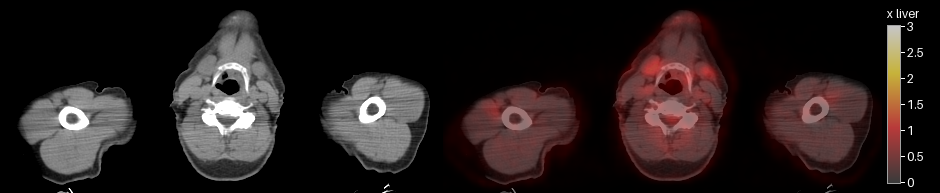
PET/CT with FDG, axial view; CT on the left, PET fused with CT on the right.
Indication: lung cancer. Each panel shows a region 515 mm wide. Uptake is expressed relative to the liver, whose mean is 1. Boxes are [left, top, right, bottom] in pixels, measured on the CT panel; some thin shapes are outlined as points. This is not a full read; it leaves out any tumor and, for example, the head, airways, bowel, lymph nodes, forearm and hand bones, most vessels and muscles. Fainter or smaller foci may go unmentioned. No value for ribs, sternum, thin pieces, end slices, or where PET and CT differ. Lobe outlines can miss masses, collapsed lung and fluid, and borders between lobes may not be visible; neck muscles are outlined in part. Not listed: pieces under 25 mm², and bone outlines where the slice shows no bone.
The slice passes through the middle of the neck.
Anatomy and uptake:
Left deep back muscles (part): [231, 133, 247, 150]
Right deep back muscles (part): [200, 134, 216, 149]
Left humerus: [360, 96, 385, 122]; mean uptake 0.3 times the liver's
Right humerus: [58, 106, 87, 129]; mean uptake 0.3 times the liver's
Cervical vertebra: [202, 100, 253, 133]; mean uptake 0.4 times the liver's